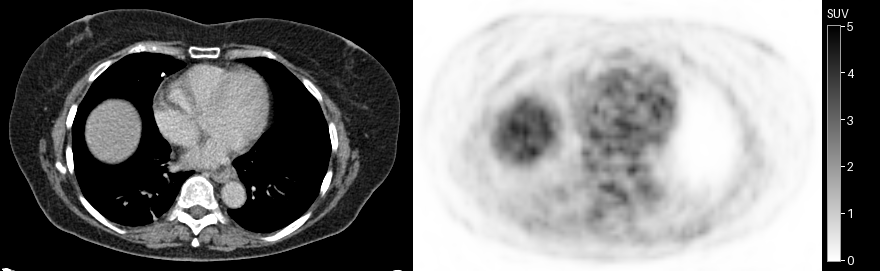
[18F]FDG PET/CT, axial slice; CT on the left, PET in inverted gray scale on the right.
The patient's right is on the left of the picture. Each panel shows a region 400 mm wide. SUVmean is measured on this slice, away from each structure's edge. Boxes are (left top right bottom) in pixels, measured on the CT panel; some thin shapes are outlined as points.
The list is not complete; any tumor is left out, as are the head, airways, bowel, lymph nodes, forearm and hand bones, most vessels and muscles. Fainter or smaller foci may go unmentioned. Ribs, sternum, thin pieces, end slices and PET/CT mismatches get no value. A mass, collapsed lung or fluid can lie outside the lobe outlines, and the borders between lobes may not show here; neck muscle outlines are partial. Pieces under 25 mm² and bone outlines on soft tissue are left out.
Lower chest and upper abdomen.
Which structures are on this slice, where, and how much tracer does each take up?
Outlined structures:
- Liver: (85 100 141 162); SUVmean 3.4
- Left lower lobe: (228 106 330 231); SUVmean 0.4
- Right lower lobe: (72 111 191 225); SUVmean 1.1
- Right middle lobe: (77 52 184 111); SUVmean 0.7
- Left upper lobe: (246 58 318 117); SUVmean 0.3
- Myocardium: outline 237,69 258,72 268,91 264,130 245,145 239,145 239,141 256,125 260,114 259,91 250,79 239,77 231,85 222,107 205,117 220,83; SUVmean 1.9
- Left atrium: (186 129 238 165); SUVmean 2.6
- Right atrium: (151 87 198 145); SUVmean 2.1
- Left ventricle: (205 78 259 140); SUVmean 2.6
- Right ventricle: (172 65 231 116); SUVmean 2.4
- Aorta: (222 181 245 208); SUVmean 2.3
- Left deep back muscles: (202 228 244 247); SUVmean 1.3
- Right deep back muscles: (149 225 190 242); SUVmean 1.3
- Right scapula: (57 163 64 172)
- Sternum: (188 47 219 57)
- Vertebrae (parts of two levels): (180 177 215 208) and (179 215 216 233) and (192 238 198 245); SUVmean 2.5
- Right ribs: (129 45 144 51) and (89 61 108 80) and (66 106 76 128) and (66 148 73 173) and (82 198 124 233) and (168 203 179 219)
- Left ribs: (266 52 273 57) and (305 80 321 100) and (329 123 336 150) and (320 172 330 196) and (215 205 225 221) and (262 215 308 241)